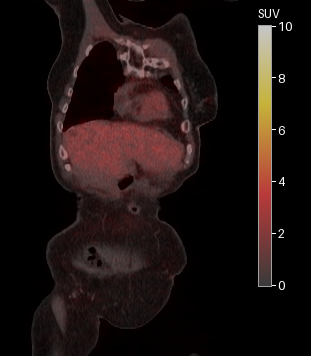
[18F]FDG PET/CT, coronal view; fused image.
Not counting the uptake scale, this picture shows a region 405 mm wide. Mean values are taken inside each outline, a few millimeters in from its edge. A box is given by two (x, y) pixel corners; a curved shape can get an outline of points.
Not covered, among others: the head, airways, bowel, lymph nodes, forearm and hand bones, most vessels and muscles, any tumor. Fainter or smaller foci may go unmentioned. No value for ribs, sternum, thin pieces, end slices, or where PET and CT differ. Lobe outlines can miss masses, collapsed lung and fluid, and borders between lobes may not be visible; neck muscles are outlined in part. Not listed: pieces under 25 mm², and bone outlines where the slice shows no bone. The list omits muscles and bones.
The plane lies in the front part of the trunk.
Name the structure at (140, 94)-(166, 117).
Right ventricle.
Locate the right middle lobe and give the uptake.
At (64, 82)-(119, 128); SUVmean 0.3, well below the liver.
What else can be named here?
Right upper lobe: (77, 43)-(122, 81); SUVmean 0.3, well below the liver
Liver: (64, 120)-(181, 188); SUVmean 1.7
Left upper lobe: (164, 81)-(173, 87)